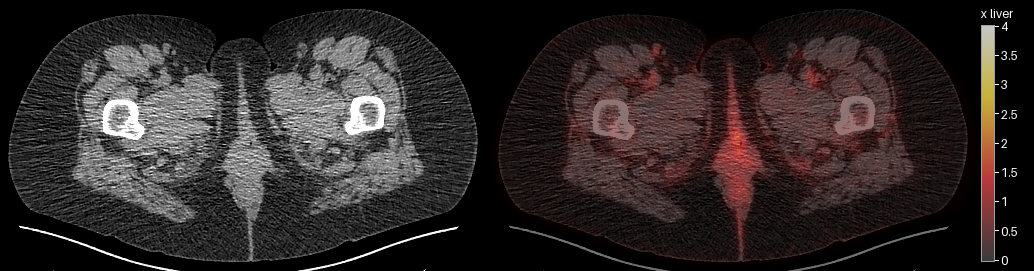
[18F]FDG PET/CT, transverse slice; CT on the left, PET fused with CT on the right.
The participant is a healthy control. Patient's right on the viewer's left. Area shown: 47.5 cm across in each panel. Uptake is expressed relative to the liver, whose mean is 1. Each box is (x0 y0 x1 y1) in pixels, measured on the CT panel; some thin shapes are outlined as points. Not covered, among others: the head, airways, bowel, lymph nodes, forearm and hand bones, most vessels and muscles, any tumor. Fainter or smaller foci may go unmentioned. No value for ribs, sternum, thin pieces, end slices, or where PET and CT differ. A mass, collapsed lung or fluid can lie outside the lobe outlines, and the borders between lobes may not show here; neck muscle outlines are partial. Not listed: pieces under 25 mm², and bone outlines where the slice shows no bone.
Level of the upper thighs, below the pelvic bones.
The left gluteus maximus is at (318 137 413 209), mean uptake 0.2 times the liver's. Right gluteus maximus, (80 143 188 218), mean uptake 0.2 times the liver's. The left femur is at (345 96 384 134), mean uptake 0.4 times the liver's. Right femur, (102 99 143 139), mean uptake 0.4 times the liver's.